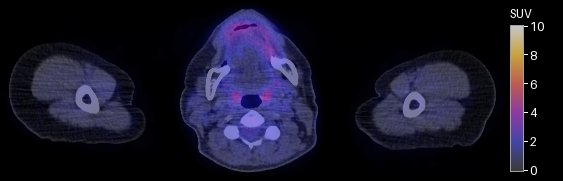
PET/CT with FDG, transverse slice; PET fused with CT.
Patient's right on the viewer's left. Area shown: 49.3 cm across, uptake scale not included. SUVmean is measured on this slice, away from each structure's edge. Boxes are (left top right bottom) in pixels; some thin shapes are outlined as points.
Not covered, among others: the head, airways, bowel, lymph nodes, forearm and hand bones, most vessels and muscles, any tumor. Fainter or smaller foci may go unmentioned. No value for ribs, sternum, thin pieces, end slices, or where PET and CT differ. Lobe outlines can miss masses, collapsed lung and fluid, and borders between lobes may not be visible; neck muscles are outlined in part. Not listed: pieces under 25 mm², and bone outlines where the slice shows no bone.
Level of the middle cervical spine.
[{"structure": "left humerus", "location": "(403 92 424 117)", "uptake": "SUVmean about 0.9"}, {"structure": "right humerus", "location": "(76 85 99 113)", "uptake": "SUVmean about 0.9"}, {"structure": "cervical vertebrae (parts of two levels)", "location": "(241 111 263 126) and (224 127 237 135) and (266 127 278 135) and (227 130 237 138) and (267 134 278 138) and (244 140 260 147)", "uptake": "SUVmean about 2.4"}]
A focus of increased uptake lies at the level of the middle of the neck, left of the midline, in front of the spine, at (262 90 271 101); peak SUV 4.4 in this picture. A focus of increased uptake lies at the level of the middle of the neck, right of the midline, in front of the spine, at (232 92 240 100); peak SUV 3.9 in this picture. A focus of increased uptake lies at the level of the middle of the neck, over 4 cm in front of the spine, at (229 23 252 36); peak SUV 3.8 in this picture. Focal uptake at the level of the middle of the neck, over 4 cm in front of the spine, at (264 42 273 54): peak SUV 3.5 in this picture. Focal uptake at the level of the middle of the neck, over 4 cm in front of the spine, near the midline, at (257 28 265 33): peak SUV 3.3 in this picture.